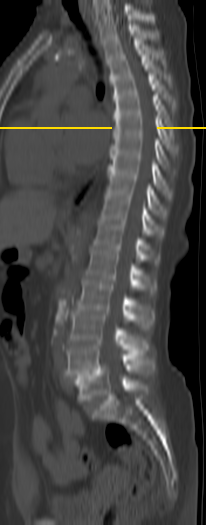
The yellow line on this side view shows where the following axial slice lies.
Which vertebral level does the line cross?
Level: T7.
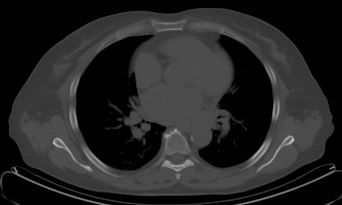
Transverse CT slice, bone window.
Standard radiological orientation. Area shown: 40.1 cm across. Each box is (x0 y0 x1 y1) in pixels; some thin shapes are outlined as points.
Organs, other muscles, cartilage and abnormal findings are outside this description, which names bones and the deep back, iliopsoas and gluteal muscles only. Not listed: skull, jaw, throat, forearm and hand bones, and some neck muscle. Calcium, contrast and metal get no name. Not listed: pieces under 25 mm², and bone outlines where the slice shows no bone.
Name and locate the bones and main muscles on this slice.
Labeled structures:
Part of T6: (176 173 179 178)
T7 vertebra: (165 130 189 155) and (162 160 193 171)
Left 4th rib: (223 31 243 42)
Left 5th rib: (265 66 276 85)
Left 6th rib: (272 100 279 121)
Left 7th rib: (243 140 269 169)
Left 8th rib: (191 154 199 162)
Right 4th rib: (97 33 119 51)
Right 5th rib: (70 77 78 97)
Right 6th rib: (69 109 77 130)
Right 7th rib: outline 84,149 87,149 118,177 108,174 96,166 85,154
Right 8th rib: (155 153 163 164)
Sternum: (153 21 185 31)
Left scapula: (257 135 293 170)
Right scapula: (53 138 91 170)
Left deep back muscles: (182 169 210 182)
Right deep back muscles: (144 169 174 183)